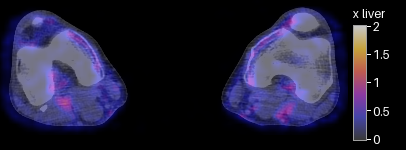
18F-FDG PET/CT, axial view; PET fused with CT.
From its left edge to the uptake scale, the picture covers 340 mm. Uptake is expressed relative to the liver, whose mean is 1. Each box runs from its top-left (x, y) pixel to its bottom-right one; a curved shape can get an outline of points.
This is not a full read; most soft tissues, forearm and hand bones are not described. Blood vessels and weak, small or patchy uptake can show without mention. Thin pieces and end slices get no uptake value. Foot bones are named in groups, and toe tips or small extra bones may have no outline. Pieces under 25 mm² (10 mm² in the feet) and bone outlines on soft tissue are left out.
Knee region.
The left femur is at (244, 28) to (332, 103), mean uptake 0.2 times the liver's. Right femur (16, 30) to (103, 106): mean uptake 0.2 times the liver's. The left patella is at (291, 13) to (319, 31), mean uptake 0.2 times the liver's. Right patella: (31, 17) to (42, 25).